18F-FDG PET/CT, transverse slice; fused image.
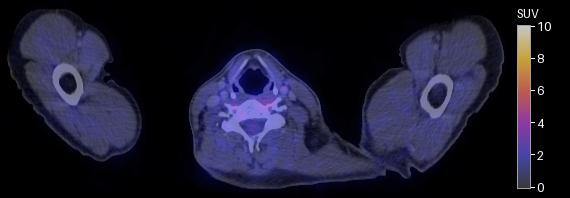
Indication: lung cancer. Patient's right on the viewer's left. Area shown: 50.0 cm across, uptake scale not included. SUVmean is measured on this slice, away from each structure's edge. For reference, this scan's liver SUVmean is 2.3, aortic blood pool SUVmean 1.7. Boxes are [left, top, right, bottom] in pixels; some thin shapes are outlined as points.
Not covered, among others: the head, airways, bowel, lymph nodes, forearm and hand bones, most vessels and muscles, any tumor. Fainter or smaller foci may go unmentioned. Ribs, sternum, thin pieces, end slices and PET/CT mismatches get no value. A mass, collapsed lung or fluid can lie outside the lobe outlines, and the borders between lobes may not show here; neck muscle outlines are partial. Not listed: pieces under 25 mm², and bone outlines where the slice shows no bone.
The slice passes through the middle of the neck.
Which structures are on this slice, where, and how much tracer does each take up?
Structures:
- Left humerus: [421, 73, 452, 119]; mean SUV 0.7
- Right humerus: [53, 62, 82, 105]; mean SUV 0.6
- Cervical vertebrae (parts of two levels): outline 278,97 276,106 285,105 285,109 269,109 271,116 268,119 276,122 282,117 283,124 272,127 260,137 257,142 259,149 256,139 251,150 242,133 221,127 223,120 234,116 233,113 220,115 221,111 229,112 226,104 237,107 246,100 256,100 258,104 267,105 and [269, 114, 280, 121]; mean SUV 2.2